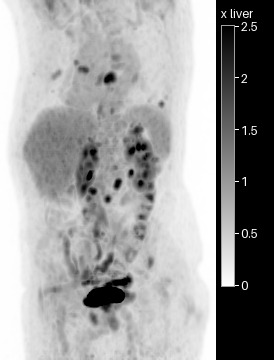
MIP of an FDG PET scan, left anterior oblique view, rotated 35°, shoulders to thighs, in inverted gray scale.
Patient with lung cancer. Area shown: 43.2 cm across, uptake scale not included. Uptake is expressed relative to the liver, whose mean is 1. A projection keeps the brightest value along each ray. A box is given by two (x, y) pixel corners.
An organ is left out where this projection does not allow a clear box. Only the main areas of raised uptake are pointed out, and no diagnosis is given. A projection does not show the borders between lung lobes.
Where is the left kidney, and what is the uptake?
At (120, 134)-(158, 195); peak above the display maximum of 2.5 x liver.
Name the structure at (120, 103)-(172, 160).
Spleen, around 0.9 on the scale as projected.
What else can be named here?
Right kidney: (71, 137)-(103, 198); peak above the display maximum of 2.5 x liver
Bladder: (81, 282)-(126, 310); peak above the display maximum of 2.5 x liver
Liver: (20, 105)-(113, 203); around 1.1 on the scale as projected
Focal uptake in the chest, near the midline, at (103, 72)-(117, 85): peak above the display maximum of 2.5 x liver. Focal uptake over the IVC, at (87, 187)-(96, 195): peak above the display maximum of 2.5 x liver. A focus of increased uptake lies in the chest, right of the midline, at (77, 67)-(89, 73); up to 1.9 x liver.
Further increased uptake at (113, 179)-(122, 188) (peak above the display maximum of 2.5 x liver) lies outside the named organs, though on this projection it may overlap them. There is also increased uptake at (109, 277)-(132, 286) on this projection (peak above the display maximum of 2.5 x liver).